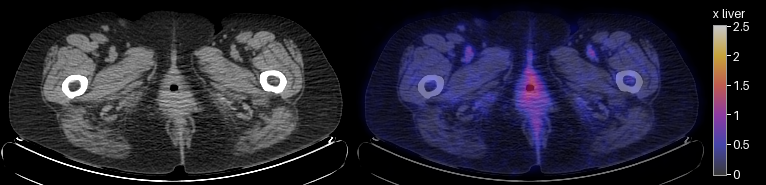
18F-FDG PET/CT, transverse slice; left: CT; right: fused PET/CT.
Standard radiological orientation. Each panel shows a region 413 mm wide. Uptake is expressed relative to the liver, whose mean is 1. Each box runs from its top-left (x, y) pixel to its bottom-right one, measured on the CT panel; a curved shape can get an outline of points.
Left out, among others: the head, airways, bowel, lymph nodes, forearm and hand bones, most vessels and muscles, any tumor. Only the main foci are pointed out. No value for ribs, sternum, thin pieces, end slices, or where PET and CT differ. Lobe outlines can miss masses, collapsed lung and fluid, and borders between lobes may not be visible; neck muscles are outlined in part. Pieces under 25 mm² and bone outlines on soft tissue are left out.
Level of the upper thighs, below the pelvic bones.
On this slice:
- Left gluteus maximus: (239, 107) to (294, 150); about 0.2 x liver
- Right gluteus maximus: (61, 110) to (126, 156); about 0.2 x liver
- Left femur: (260, 70) to (286, 92); about 0.4 x liver
- Right femur: (62, 74) to (87, 97); about 0.4 x liver